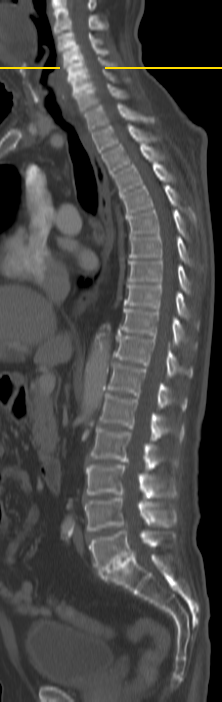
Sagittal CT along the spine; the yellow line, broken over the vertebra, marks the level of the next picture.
The slice is at C5.
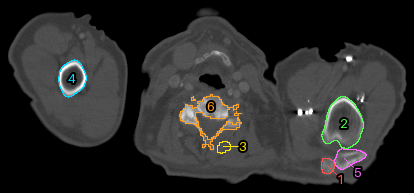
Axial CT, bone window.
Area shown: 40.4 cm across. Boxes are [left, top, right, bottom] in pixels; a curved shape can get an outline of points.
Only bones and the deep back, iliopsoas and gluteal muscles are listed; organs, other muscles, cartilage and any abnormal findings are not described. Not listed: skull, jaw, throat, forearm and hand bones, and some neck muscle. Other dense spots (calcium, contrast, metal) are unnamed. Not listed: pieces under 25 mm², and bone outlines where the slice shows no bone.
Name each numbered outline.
1: left clavicle
2: left humerus
3: left deep back muscles (part)
4: right humerus
5: left scapula
6: C5 vertebra
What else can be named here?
Part of C6: [228, 117, 238, 123]